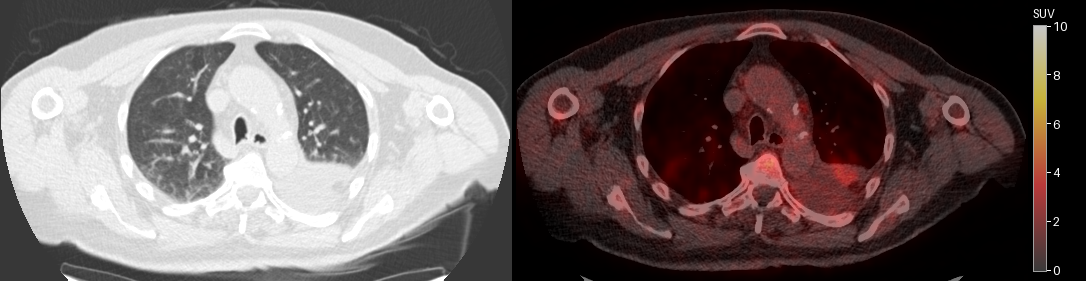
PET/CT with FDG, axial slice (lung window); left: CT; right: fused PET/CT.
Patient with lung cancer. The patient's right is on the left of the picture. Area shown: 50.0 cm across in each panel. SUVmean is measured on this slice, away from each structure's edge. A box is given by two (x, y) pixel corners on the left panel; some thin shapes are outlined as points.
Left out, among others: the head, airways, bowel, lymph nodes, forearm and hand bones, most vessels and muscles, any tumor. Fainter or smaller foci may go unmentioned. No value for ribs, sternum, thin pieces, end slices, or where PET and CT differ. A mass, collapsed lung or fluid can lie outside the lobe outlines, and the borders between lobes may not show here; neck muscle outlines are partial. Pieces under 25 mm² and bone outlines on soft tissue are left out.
The slice passes through the chest.
| Structure | Location | Uptake |
|---|---|---|
| left upper lobe | (255, 42)-(368, 168) | SUVmean 0.7 |
| right upper lobe | (127, 42)-(234, 202) | SUVmean 0.8 |
| aorta | (229, 66)-(297, 174) | SUVmean 1.6 |
| left deep back muscles | (249, 212)-(283, 236) | SUVmean 0.9 |
| right deep back muscles | (201, 209)-(237, 231) | SUVmean 1.0 |
| left humerus | (427, 96)-(453, 125) | SUVmean 1.3 |
| right humerus | (32, 88)-(62, 118) | SUVmean 1.5 |
| left scapula | outline (387, 195) (392, 201) (392, 209) (384, 214) (374, 214) (366, 220) (354, 237) (344, 240) (343, 237) | - |
| right scapula | outline (99, 186) (104, 189) (114, 210) (127, 225) (141, 229) (142, 232) (151, 231) (153, 236) (142, 236) (127, 229) (112, 211) (99, 209) (92, 199) | SUVmean 1.9 |
| sternum | (222, 22)-(268, 39) | - |
| vertebrae (parts of two levels) | (230, 154)-(267, 184) and outline (238, 184) (235, 195) (239, 205) (231, 204) (209, 214) (207, 207) (225, 197) (233, 186) and (252, 193)-(266, 207) and (266, 207)-(282, 221) and (240, 212)-(246, 231) | SUVmean 3.4 |
| right ribs | (143, 50)-(167, 76) and (119, 104)-(126, 130) and (122, 155)-(131, 175) and outline (227, 177) (231, 180) (230, 184) (211, 201) (197, 204) (193, 210) (177, 215) (164, 210) (167, 206) (191, 204) (206, 198) (216, 192) (226, 182) and (137, 183)-(154, 199) | - |
| left ribs | (305, 41)-(332, 63) and (358, 83)-(371, 106) and (368, 134)-(376, 160) and (349, 179)-(362, 198) and outline (269, 183) (277, 199) (293, 211) (307, 216) (333, 213) (335, 218) (331, 223) (321, 226) (289, 216) (268, 196) (266, 186) | - |
A focus of increased uptake lies in the chest, left of the midline, next to the left upper lobe, at (319, 165)-(338, 182); peak SUV 4.0 in this picture.